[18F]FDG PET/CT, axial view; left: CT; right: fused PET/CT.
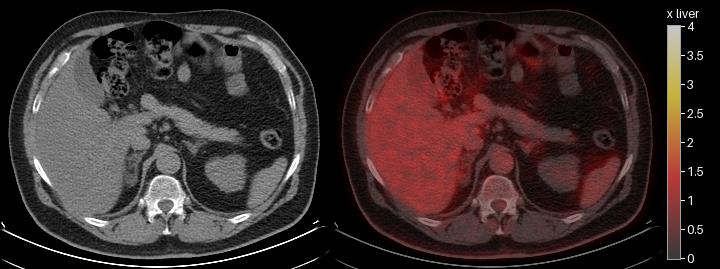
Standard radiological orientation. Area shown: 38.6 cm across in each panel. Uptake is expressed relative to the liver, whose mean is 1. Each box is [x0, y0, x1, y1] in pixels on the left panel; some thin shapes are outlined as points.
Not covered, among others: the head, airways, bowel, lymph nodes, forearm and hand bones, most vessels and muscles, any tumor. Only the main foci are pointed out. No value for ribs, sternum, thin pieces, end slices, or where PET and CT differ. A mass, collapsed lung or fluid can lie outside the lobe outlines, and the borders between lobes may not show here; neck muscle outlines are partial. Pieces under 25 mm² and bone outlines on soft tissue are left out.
Abdomen.
Left adrenal at [183, 140, 204, 155]. Right adrenal: [125, 151, 144, 184]. The gallbladder is at [72, 53, 104, 102], about 0.8 x liver. The left kidney is at [205, 155, 245, 192]. Liver [37, 53, 145, 214]: mean uptake on this slice 1.0 times the whole liver's mean. Pancreas, outline 150,98 156,99 160,105 182,108 196,119 216,128 234,129 243,138 240,143 235,143 201,137 170,116 155,118 146,106, about 0.5 x liver. Spleen [248, 157, 286, 207]: about 0.7 x liver. Stomach with its contents at [194, 47, 200, 54]. Aorta [157, 149, 180, 173]: about 0.7 x liver. IVC [130, 134, 149, 150]: about 0.8 x liver. Portal or splenic vein: [117, 112, 152, 125] and [176, 121, 194, 134]. The left paraspinal muscles are at [172, 215, 226, 240], about 0.2 x liver. The right paraspinal muscles are at [107, 216, 161, 241], about 0.3 x liver. The vertebrae (parts of two levels) are at [145, 176, 184, 221] and [164, 229, 168, 233], about 0.4 x liver. Right ribs at [33, 95, 39, 112] and [34, 158, 50, 184] and [85, 218, 106, 225]. The left ribs are at [288, 91, 294, 108] and [286, 156, 298, 179] and [229, 214, 249, 222].